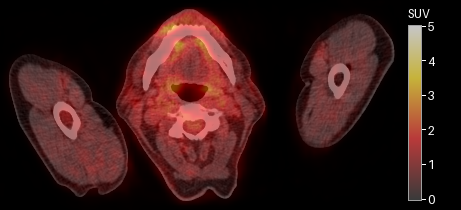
PET/CT with FDG, transverse slice; fused image.
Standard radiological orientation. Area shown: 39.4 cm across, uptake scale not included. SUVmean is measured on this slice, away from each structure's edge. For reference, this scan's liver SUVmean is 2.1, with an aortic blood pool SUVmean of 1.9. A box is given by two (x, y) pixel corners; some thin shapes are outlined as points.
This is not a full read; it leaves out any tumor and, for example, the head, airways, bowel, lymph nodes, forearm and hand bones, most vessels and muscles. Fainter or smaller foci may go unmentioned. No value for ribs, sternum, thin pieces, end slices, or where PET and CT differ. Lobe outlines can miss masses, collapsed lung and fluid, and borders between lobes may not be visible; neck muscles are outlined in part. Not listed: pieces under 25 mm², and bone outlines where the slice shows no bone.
Level of the upper cervical spine.
Anatomy and uptake:
Left humerus: (328, 63)-(349, 98); mean SUV 0.7
Right humerus: (53, 101)-(80, 139); mean SUV 1.2
Cervical vertebra: (169, 104)-(221, 139)
A focus of increased uptake lies at the level of the upper neck, over 4 cm in front of the spine, at (166, 25)-(174, 28); SUV up to 3.1 here.